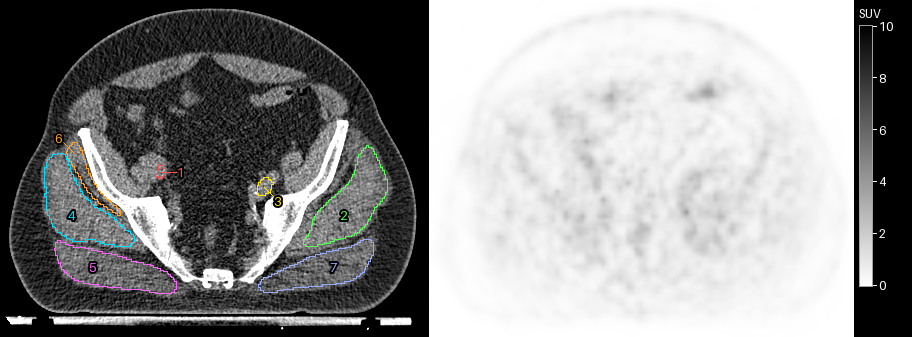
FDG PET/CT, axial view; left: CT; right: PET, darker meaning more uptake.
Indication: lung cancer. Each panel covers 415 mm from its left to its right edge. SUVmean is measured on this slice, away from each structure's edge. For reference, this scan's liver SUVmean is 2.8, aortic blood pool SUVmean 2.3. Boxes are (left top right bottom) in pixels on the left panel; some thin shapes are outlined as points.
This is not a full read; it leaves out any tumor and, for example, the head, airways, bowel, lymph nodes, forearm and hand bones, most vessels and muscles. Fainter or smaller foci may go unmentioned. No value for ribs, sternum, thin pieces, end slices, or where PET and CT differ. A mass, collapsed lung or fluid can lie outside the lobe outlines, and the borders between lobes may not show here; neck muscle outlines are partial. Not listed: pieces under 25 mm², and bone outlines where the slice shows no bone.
The slice passes through the pelvis.
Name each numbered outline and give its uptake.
1: right external iliac vein
2: left gluteus medius, mean SUV 0.8
3: left external iliac vein
4: right gluteus medius, mean SUV 0.8
5: right gluteus maximus, mean SUV 0.6
6: right gluteus minimus, mean SUV 0.7
7: left gluteus maximus, mean SUV 0.6
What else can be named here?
Left external iliac artery: (268 170 279 183)
Right external iliac artery: (148 151 165 164)
Left gluteus minimus: outline 348,133 359,137 362,149 344,183 325,196 323,194 334,178 343,140; mean SUV 0.7
Left iliopsoas muscle: (280 122 336 192); mean SUV 0.8
Right iliopsoas muscle: (95 136 156 196); mean SUV 0.8
Left iliac bone: outline 337,120 347,120 348,126 333,178 305,207 299,226 269,263 266,253 271,237 266,224 272,204 277,197 297,193 311,183 337,138; mean SUV 1.6
Right iliac bone: outline 81,128 88,128 91,143 112,184 127,196 135,199 150,197 156,202 167,225 167,260 160,260 144,244 126,213 95,183 78,135; mean SUV 1.5
Sacrum: outline 171,251 192,276 202,277 204,270 209,268 227,270 233,274 233,283 226,287 222,281 211,281 206,287 197,278 184,281 169,266 and (240 253 268 283) and (158 205 168 226) and (263 205 270 223); mean SUV 0.9